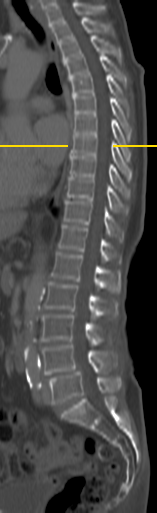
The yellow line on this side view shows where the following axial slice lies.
The slice is at T8.
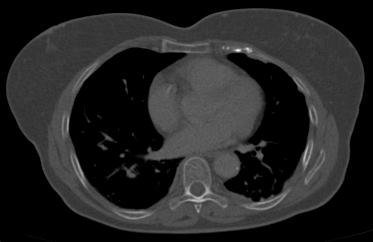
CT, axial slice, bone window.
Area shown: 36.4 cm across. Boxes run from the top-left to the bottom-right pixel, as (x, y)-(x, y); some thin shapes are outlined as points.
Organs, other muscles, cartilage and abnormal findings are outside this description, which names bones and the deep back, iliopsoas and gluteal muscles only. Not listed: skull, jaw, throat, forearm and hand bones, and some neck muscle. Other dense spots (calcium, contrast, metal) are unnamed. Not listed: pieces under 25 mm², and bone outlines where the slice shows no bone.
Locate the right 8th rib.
At (116, 210)-(153, 218).
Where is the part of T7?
At (194, 204)-(201, 211).
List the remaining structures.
Left 5th rib: (293, 78)-(309, 94)
Right deep back muscles: (159, 204)-(193, 220)
Left 8th rib: (242, 192)-(287, 209)
Right 5th rib: (73, 64)-(95, 89)
Right 7th rib: (71, 153)-(87, 189)
Left deep back muscles: (204, 203)-(238, 217)
Right 6th rib: (62, 115)-(69, 137)
Left 7th rib: (302, 141)-(312, 169)
Sternum: (165, 41)-(208, 52)
Left scapula: (305, 151)-(324, 182)
Left 4th rib: (251, 50)-(272, 61)
Left 6th rib: (310, 106)-(317, 125)
T8 vertebra: outline (196, 156) (206, 161) (209, 189) (224, 198) (226, 206) (207, 198) (201, 202) (185, 200) (171, 209) (171, 201) (185, 192) (185, 161)